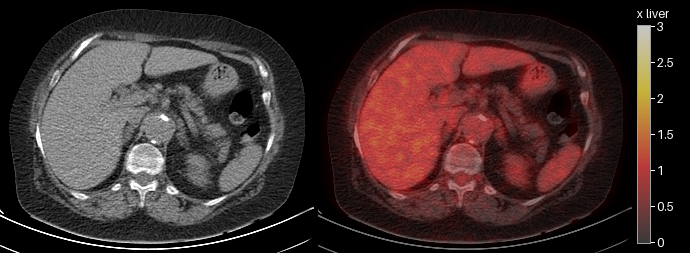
18F-FDG PET/CT, axial slice; left: CT; right: fused PET/CT.
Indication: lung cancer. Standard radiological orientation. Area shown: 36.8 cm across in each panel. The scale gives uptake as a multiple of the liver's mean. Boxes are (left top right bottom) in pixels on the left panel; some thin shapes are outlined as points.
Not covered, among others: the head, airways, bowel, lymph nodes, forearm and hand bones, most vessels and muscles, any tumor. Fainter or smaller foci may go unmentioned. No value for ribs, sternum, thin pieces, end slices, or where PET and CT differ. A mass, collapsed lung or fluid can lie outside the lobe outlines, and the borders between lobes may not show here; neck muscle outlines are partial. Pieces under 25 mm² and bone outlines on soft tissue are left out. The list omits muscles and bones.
Abdomen.
| Structure | Location | Uptake |
|---|---|---|
| left adrenal | (177 122 187 146) | - |
| right adrenal | (122 125 137 143) | - |
| left kidney | (189 170 207 184) | - |
| liver | (42 41 217 189) | here 1.0 times the whole liver's mean |
| pancreas | (202 123 230 156) and (170 85 202 115) | about 0.4 x liver |
| spleen | (218 145 261 192) and (188 154 206 169) | about 0.8 x liver |
| stomach with its contents | (203 62 238 97) | about 0.8 x liver |
| aorta | (144 114 172 142) | about 0.8 x liver |
| IVC | (125 107 144 124) | about 1.0 x liver |
| portal or splenic vein | (111 91 151 106) and (184 112 197 134) | - |